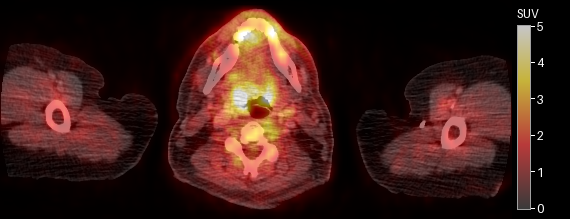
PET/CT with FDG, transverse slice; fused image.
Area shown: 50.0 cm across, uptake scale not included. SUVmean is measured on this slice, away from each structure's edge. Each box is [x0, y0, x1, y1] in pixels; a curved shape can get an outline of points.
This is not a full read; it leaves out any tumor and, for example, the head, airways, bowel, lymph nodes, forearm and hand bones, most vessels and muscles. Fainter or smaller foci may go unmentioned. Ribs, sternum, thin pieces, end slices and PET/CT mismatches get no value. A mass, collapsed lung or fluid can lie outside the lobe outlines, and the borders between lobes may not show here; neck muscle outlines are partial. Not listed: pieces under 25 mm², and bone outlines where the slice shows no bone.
Level of the middle cervical spine.
| Structure | Location | Uptake |
|---|---|---|
| left deep back muscles (part) | [261, 170, 270, 177] | - |
| left humerus | [441, 115, 465, 149] | SUVmean 1.4 |
| right humerus | [46, 99, 69, 133] | SUVmean 1.4 |
| cervical vertebrae (parts of two levels) | [241, 121, 263, 140] and [241, 137, 246, 142] and outline 227,138 237,141 241,153 249,160 255,160 262,153 264,146 259,141 264,138 275,146 277,157 275,160 262,159 255,168 255,177 249,171 244,174 241,158 226,148 | SUVmean 2.8 |
There is a focus of increased uptake at the level of the middle of the neck, near the midline, in front of the spine (peak above SUV 5, the top of the scale), at [232, 86, 259, 110]. A focus of increased uptake lies at the level of the middle of the neck, left of the midline, in front of the spine, at [261, 85, 273, 104]; peak above SUV 5, the top of the scale. There is a focus of increased uptake at the level of the middle of the neck, over 4 cm in front of the spine (peak above SUV 5, the top of the scale), at [267, 25, 277, 39]. A focus of increased uptake lies at the level of the middle of the neck, over 4 cm in front of the spine, near the midline, at [237, 29, 257, 42]; peak above SUV 5, the top of the scale.